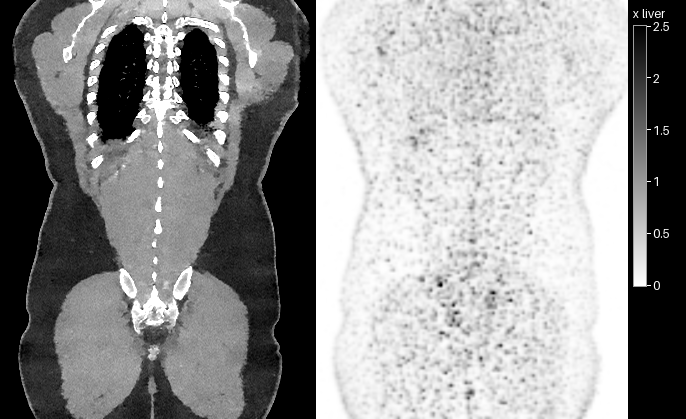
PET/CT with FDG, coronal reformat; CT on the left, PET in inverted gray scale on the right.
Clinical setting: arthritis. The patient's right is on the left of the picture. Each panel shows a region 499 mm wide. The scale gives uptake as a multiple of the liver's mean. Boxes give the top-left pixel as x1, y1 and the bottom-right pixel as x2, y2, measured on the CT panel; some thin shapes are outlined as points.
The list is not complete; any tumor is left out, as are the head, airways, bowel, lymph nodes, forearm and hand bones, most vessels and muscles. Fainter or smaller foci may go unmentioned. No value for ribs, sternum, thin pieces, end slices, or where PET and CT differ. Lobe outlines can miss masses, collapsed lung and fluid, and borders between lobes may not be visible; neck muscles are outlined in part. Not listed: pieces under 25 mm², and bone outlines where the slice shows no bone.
The plane lies in the back part of the trunk.
Anatomy and uptake:
Lower lobe of the left lung: x1=180 y1=43 x2=218 y2=129; about 0.3 x liver
Lower lobe of the right lung: x1=96 y1=48 x2=145 y2=137; about 0.4 x liver
Upper lobe of the left lung: x1=184 y1=28 x2=215 y2=54
Upper lobe of the right lung: x1=105 y1=23 x2=143 y2=58; about 0.4 x liver
Left paraspinal muscles: x1=157 y1=111 x2=213 y2=299 and x1=167 y1=0 x2=185 y2=25; about 0.3 x liver
Right paraspinal muscles: x1=96 y1=120 x2=156 y2=303 and x1=143 y1=0 x2=162 y2=25; about 0.3 x liver
Left gluteus maximus: x1=164 y1=278 x2=243 y2=418; about 0.3 x liver
Right gluteus maximus: x1=58 y1=273 x2=139 y2=418; about 0.3 x liver
Left iliac bone: x1=173 y1=265 x2=191 y2=298; about 0.7 x liver
Right iliac bone: x1=119 y1=268 x2=134 y2=297; about 0.8 x liver
Sacrum and coccyx: x1=131 y1=285 x2=178 y2=332 and x1=149 y1=346 x2=157 y2=358 and x1=152 y1=273 x2=155 y2=280; about 0.5 x liver
Left scapula: outline 221,0 237,0 233,13 244,25 249,48 252,51 256,51 254,65 250,65 249,62 249,51 243,35 243,26 237,19 232,17 230,10 222,5; about 0.7 x liver
Right scapula: outline 91,0 104,0 76,31 70,50 70,58 65,60 63,58 63,48 66,48 72,42 73,35 80,21 91,13 93,8; about 0.7 x liver
Vertebrae (parts of 16 levels): x1=164 y1=0 x2=165 y2=4 and x1=161 y1=11 x2=165 y2=20 and x1=145 y1=16 x2=151 y2=27 and x1=175 y1=16 x2=182 y2=27 and x1=154 y1=24 x2=171 y2=35 and x1=151 y1=35 x2=160 y2=45 and x1=166 y1=35 x2=177 y2=47 and x1=152 y1=45 x2=159 y2=55 and x1=168 y1=45 x2=174 y2=57 and x1=152 y1=61 x2=157 y2=70 and x1=168 y1=61 x2=172 y2=72 and x1=151 y1=76 x2=157 y2=94 and x1=165 y1=76 x2=173 y2=95 and x1=146 y1=93 x2=178 y2=118 and x1=141 y1=115 x2=150 y2=122 and x1=169 y1=115 x2=179 y2=122 and x1=157 y1=121 x2=162 y2=137 and x1=158 y1=141 x2=162 y2=150 and x1=158 y1=159 x2=162 y2=167 and x1=158 y1=176 x2=160 y2=185 and x1=155 y1=196 x2=160 y2=210 and x1=154 y1=219 x2=160 y2=232 and x1=152 y1=241 x2=154 y2=245 and x1=154 y1=256 x2=156 y2=262; about 0.6 x liver
Right ribs: x1=133 y1=16 x2=144 y2=23 and x1=101 y1=26 x2=114 y2=37 and x1=144 y1=33 x2=149 y2=39 and x1=94 y1=45 x2=103 y2=53 and x1=146 y1=45 x2=151 y2=54 and x1=147 y1=59 x2=152 y2=69 and x1=90 y1=60 x2=98 y2=69 and x1=146 y1=75 x2=151 y2=85 and x1=88 y1=76 x2=95 y2=85 and x1=143 y1=91 x2=149 y2=102 and x1=87 y1=93 x2=95 y2=104 and x1=136 y1=109 x2=145 y2=118 and x1=87 y1=113 x2=93 y2=124 and x1=127 y1=130 x2=139 y2=142 and x1=87 y1=134 x2=96 y2=147 and x1=91 y1=156 x2=101 y2=168
Left ribs: x1=184 y1=18 x2=217 y2=30 and x1=177 y1=31 x2=183 y2=39 and x1=214 y1=39 x2=223 y2=47 and x1=174 y1=48 x2=179 y2=55 and x1=219 y1=56 x2=227 y2=65 and x1=173 y1=60 x2=178 y2=70 and x1=219 y1=75 x2=228 y2=84 and x1=172 y1=76 x2=178 y2=87 and x1=174 y1=91 x2=181 y2=103 and x1=219 y1=93 x2=228 y2=103 and x1=176 y1=110 x2=187 y2=119 and x1=218 y1=111 x2=226 y2=122 and x1=216 y1=130 x2=224 y2=143 and x1=183 y1=130 x2=198 y2=142 and x1=207 y1=149 x2=218 y2=165